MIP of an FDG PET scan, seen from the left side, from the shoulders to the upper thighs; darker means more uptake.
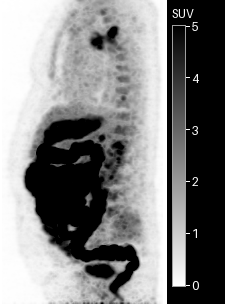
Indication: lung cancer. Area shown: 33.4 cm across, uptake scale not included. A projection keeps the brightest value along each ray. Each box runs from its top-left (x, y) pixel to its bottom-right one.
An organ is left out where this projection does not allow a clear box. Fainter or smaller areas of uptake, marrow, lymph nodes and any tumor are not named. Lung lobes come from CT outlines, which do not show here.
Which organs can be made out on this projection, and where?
| Structure | Location | Uptake |
|---|---|---|
| stomach | (22, 113) to (107, 169) | peak above SUV 5, the top of the scale |
| urinary bladder | (73, 245) to (129, 294) | peak above SUV 5, the top of the scale |
| kidney region | (87, 132) to (129, 190) | peak above SUV 5, the top of the scale |
An area of increased uptake lies at the level of the chest, covering (88, 25) to (119, 49); peak above SUV 5, the top of the scale. A focus of increased uptake lies at the level of the abdomen, at (97, 135) to (105, 141); peak above SUV 5, the top of the scale. Focal uptake at the level of the chest, at (119, 95) to (125, 100): peak SUV 3.9 in this picture.
Further areas of uptake project over the abdomen or pelvis at (23, 139) to (103, 246), (99, 244) to (139, 282), (60, 245) to (69, 251) and (64, 249) to (71, 256); brightest of these: peak above SUV 5, the top of the scale.